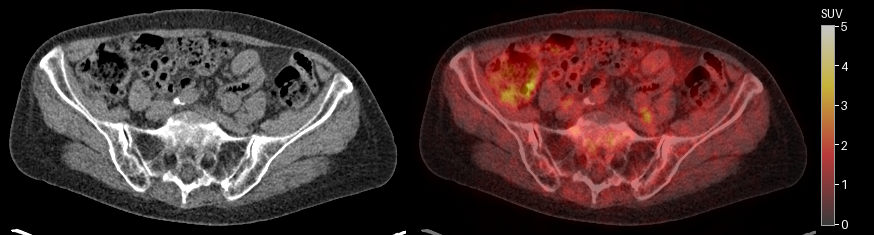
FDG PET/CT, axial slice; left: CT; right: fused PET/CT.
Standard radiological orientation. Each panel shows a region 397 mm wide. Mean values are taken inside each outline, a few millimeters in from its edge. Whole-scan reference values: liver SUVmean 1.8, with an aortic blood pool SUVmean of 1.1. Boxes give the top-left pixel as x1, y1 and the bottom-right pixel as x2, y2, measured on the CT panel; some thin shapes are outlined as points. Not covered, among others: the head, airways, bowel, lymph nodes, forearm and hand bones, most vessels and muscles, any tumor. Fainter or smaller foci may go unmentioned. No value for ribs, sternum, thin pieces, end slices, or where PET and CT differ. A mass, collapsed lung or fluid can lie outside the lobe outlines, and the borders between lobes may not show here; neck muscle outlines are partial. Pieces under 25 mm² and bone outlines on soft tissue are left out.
Pelvic level.
The left iliac artery is at x1=238 y1=113 x2=252 y2=122. The right iliac artery is at x1=155 y1=91 x2=197 y2=106. The left iliac vein is at outline 204,108 225,114 235,122 245,122 248,130 245,133 238,133 227,129 217,119 204,112, SUVmean 1.4, below the liver. Right iliac vein, x1=146 y1=103 x2=166 y2=119, SUVmean 1.5, below the liver. The left deep back muscles are at x1=192 y1=190 x2=220 y2=206, SUVmean 1.0. Right deep back muscles x1=150 y1=180 x2=178 y2=203: SUVmean 1.2. Left gluteus maximus x1=249 y1=157 x2=328 y2=199: SUVmean 0.7. Right gluteus maximus, x1=61 y1=142 x2=123 y2=187, SUVmean 0.7. Left gluteus medius outline 349,102 355,105 357,122 354,132 340,149 309,153 277,169 270,169 279,154 322,128: SUVmean 0.9. Right gluteus medius, outline 38,83 91,127 106,143 108,153 98,152 81,139 50,127 36,98, SUVmean 0.9. Left iliacus, outline 323,91 322,104 308,121 286,132 266,132 264,125 270,119 282,111 305,107, SUVmean 1.2. Left psoas, x1=242 y1=93 x2=266 y2=119, SUVmean 1.3. Right iliacus, outline 70,76 78,80 85,93 109,107 121,108 126,116 113,121 90,112 73,90, SUVmean 1.5. Right psoas, x1=129 y1=82 x2=151 y2=109, SUVmean 1.1. The left ilium is at outline 338,74 351,82 351,92 338,100 322,122 289,142 269,162 265,173 251,189 237,198 227,198 227,185 235,182 252,164 253,137 285,136 298,130 318,113 333,77, SUVmean 1.2. Right ilium, outline 53,48 63,51 66,78 83,106 99,120 124,125 124,138 128,143 126,152 140,165 138,181 145,185 145,190 130,186 116,169 104,134 65,101 53,86 49,74 39,64, SUVmean 1.1. Sacrum, x1=125 y1=117 x2=252 y2=201, SUVmean 1.4.